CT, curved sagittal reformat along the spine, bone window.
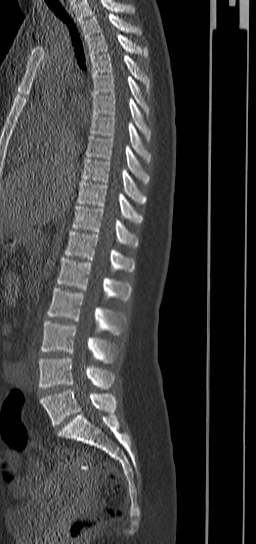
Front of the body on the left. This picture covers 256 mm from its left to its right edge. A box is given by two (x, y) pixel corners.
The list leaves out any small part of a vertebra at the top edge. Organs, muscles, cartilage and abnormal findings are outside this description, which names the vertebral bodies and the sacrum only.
The vertebral bodies shown are:
- T1: (74, 2)-(90, 17)
- T2: (81, 19)-(98, 34)
- T3: (88, 38)-(106, 53)
- T4: (92, 56)-(110, 72)
- T5: (94, 75)-(113, 90)
- T6: (94, 96)-(113, 114)
- T7: (91, 117)-(113, 135)
- T8: (87, 138)-(112, 156)
- T9: (84, 159)-(109, 180)
- T10: (78, 183)-(106, 205)
- T11: (74, 206)-(102, 229)
- T12: (66, 232)-(97, 258)
- L1: (60, 260)-(89, 287)
- L2: (49, 289)-(82, 318)
- L3: (42, 323)-(74, 351)
- L4: (39, 359)-(72, 386)
- L5: (42, 391)-(78, 422)
- Sacrum and coccyx: (58, 413)-(139, 534)